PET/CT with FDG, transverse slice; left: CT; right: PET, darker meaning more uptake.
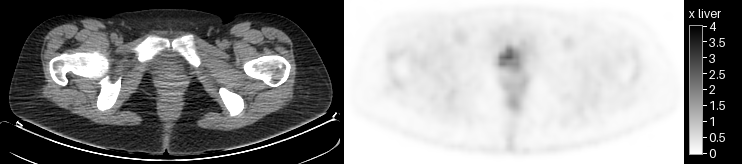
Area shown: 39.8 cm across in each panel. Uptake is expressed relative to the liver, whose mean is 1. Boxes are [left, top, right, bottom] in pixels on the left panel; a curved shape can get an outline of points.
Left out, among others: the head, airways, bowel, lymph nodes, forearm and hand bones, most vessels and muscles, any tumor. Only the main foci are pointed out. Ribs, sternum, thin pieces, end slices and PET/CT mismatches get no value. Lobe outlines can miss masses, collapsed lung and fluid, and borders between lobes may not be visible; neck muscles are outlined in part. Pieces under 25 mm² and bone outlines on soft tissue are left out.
The slice passes through the pelvis.
[{"structure": "urinary bladder", "location": "[151, 49, 182, 72]", "uptake": "peak uptake 2.6 times the liver's mean"}, {"structure": "right femoral artery", "location": "[111, 33, 116, 39]"}, {"structure": "right femoral vein", "location": "[116, 38, 121, 43]"}, {"structure": "left gluteus maximus", "location": "outline 286,87 290,90 290,97 285,104 246,126 228,130 206,129 200,125 201,119 209,115 237,118 260,95", "uptake": "mean uptake 0.3 times the liver's"}, {"structure": "right gluteus maximus", "location": "outline 49,85 78,93 100,113 133,114 139,121 134,124 116,124 85,117 49,99 45,93 45,88", "uptake": "mean uptake 0.3 times the liver's"}, {"structure": "left iliopsoas", "location": "[234, 41, 255, 56]", "uptake": "mean uptake 0.3 times the liver's"}, {"structure": "right iliopsoas", "location": "[89, 31, 108, 48]", "uptake": "mean uptake 0.4 times the liver's"}, {"structure": "left pubic bone", "location": "[172, 35, 199, 66]"}, {"structure": "left ischium", "location": "[220, 88, 242, 115]", "uptake": "mean uptake 0.4 times the liver's"}, {"structure": "right pubic bone", "location": "[135, 37, 168, 61]"}, {"structure": "right ischium", "location": "[97, 80, 120, 110]", "uptake": "mean uptake 0.6 times the liver's"}, {"structure": "left femur", "location": "[243, 55, 290, 86]", "uptake": "mean uptake 0.3 times the liver's"}, {"structure": "right femur", "location": "[50, 51, 108, 84]", "uptake": "mean uptake 0.4 times the liver's"}]
On PET there is increased uptake at [157, 50, 169, 59], in or next to the urinary bladder (peak uptake 2.6 times the liver's mean).